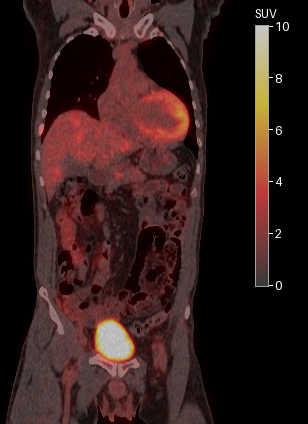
PET/CT with FDG, coronal view; PET fused with CT.
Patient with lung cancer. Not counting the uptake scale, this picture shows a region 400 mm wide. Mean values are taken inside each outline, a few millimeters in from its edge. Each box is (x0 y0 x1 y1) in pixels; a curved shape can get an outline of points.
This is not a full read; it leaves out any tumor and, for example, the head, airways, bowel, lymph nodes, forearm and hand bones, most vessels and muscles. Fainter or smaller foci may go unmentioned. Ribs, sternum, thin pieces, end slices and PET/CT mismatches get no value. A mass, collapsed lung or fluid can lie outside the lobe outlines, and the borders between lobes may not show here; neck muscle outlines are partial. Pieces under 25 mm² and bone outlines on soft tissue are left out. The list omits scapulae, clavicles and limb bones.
The plane lies in the middle of the trunk.
Anatomy and uptake:
Gallbladder: (64 165 87 175); SUVmean 0.9
Liver: (41 111 141 200); SUVmean 2.1
Left lower lobe: (193 135 197 155)
Right lower lobe: (45 116 55 128)
Right middle lobe: (46 83 105 119); SUVmean 0.6
Left upper lobe: outline 154,38 161,38 169,45 187,79 194,124 192,149 184,142 191,127 188,105 174,91 162,87 150,78 139,59 137,53 139,45; SUVmean 0.3
Right upper lobe: (51 36 112 87); SUVmean 0.4
Pancreas: (106 167 145 192); SUVmean 1.5
Stomach: (139 146 176 173) and (99 158 129 177); SUVmean 1.2
Myocardium: outline 158,90 166,90 176,96 181,101 188,116 188,130 184,138 170,145 147,142 137,134 134,125 132,111 138,111 143,116 143,125 148,135 156,139 169,141 180,134 183,128 183,116 177,103 171,98 165,95 158,95 145,106 142,106 139,102 139,99 145,94 157,92; SUVmean 3.2
Right atrium: (97 88 124 130); SUVmean 1.7
Left ventricle: (133 96 182 140); SUVmean 2.8
Right ventricle: (120 111 138 136); SUVmean 1.4
Aorta: (111 54 135 104); SUVmean 1.7
Left iliac or femoral artery: (158 345 166 369); SUVmean 1.4
Right iliac or femoral artery: (78 325 82 335)
Left iliac or femoral vein: (154 353 157 367)
Right iliac or femoral vein: (79 334 86 348)
Pulmonary artery: (131 73 146 91); SUVmean 1.7
Right gluteus medius: (36 313 40 324)
Right gluteus minimus: (42 302 50 333); SUVmean 0.6
Left iliopsoas: (172 328 177 352)
Right iliopsoas: (50 310 77 370); SUVmean 0.8
Left hip bone: (118 358 138 376) and (185 308 189 318); SUVmean 1.5
Right hip bone: (89 355 115 376) and outline 40,287 44,287 47,299 56,313 56,318 61,326 61,333 57,333 57,325 50,316 49,306 45,298 39,292; SUVmean 1.4
Right ribs: (84 28 97 37) and (66 38 73 42) and (54 53 59 59) and (48 71 51 78) and (46 92 49 98) and (42 111 45 117) and (39 124 42 134) and (36 150 39 158) and (40 176 42 185)
Left ribs: (149 28 161 38) and (167 41 173 48) and (180 60 184 68) and (189 81 192 89) and (193 103 195 110) and (195 120 198 127) and (197 139 200 145) and (196 163 198 173) and (193 188 195 194)
There is also increased uptake at (95 319 133 361) (peak above SUV 10, the top of the scale).